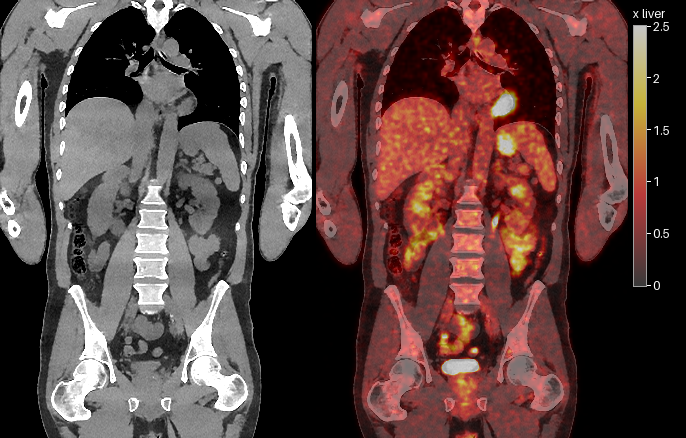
FDG PET/CT, coronal slice; CT on the left, PET fused with CT on the right.
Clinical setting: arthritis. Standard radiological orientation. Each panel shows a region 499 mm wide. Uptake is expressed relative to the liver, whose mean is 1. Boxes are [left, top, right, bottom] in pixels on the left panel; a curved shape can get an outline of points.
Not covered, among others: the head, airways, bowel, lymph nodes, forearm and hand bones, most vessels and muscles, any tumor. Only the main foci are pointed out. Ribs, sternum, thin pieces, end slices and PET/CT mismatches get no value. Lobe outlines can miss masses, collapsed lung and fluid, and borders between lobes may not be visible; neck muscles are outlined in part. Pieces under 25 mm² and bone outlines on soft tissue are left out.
The plane lies in the middle of the trunk.
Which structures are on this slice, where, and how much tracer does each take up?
Structures:
Left adrenal gland: [177, 158, 185, 167]
Urinary bladder: [131, 360, 159, 372]; peak above 2.5 times the liver's mean, the top of the scale
Left kidney: [180, 174, 219, 233]; mean uptake 1.3 times the liver's
Right kidney: [87, 184, 118, 234] and [121, 184, 127, 193]
Liver: [61, 96, 137, 199]; mean uptake on this slice 1.0 times the whole liver's mean
Left lower lobe: [178, 81, 239, 133]; mean uptake 0.3 times the liver's
Right lower lobe: [65, 78, 141, 113]; mean uptake 0.2 times the liver's
Right middle lobe: [70, 66, 129, 80]; mean uptake 0.2 times the liver's
Left upper lobe: [165, 6, 238, 92]; mean uptake 0.2 times the liver's
Right upper lobe: [74, 6, 153, 68]; mean uptake 0.2 times the liver's
Pancreas: [194, 164, 212, 174]; mean uptake 1.1 times the liver's
Spleen: [201, 124, 239, 189]; mean uptake 1.1 times the liver's
Stomach: [179, 124, 200, 154]; mean uptake 2.0 times the liver's
Myocardium: [179, 99, 193, 113]; peak above 2.5 times the liver's mean, the top of the scale
Left atrium: [143, 75, 170, 99]; mean uptake 0.8 times the liver's
Aorta: [156, 111, 177, 182] and [163, 39, 178, 57]; mean uptake 0.8 times the liver's
Left iliac vein: [162, 294, 182, 334]; mean uptake 0.7 times the liver's
Right iliac vein: [124, 298, 135, 323]
Inferior vena cava: [130, 103, 153, 180]; mean uptake 0.9 times the liver's
Portal and splenic vein: [197, 156, 204, 162]
Pulmonary artery: [173, 56, 187, 65] and [129, 66, 135, 70]; mean uptake 0.7 times the liver's
Left gluteus maximus: [226, 422, 239, 437]; mean uptake 0.2 times the liver's
Right gluteus maximus: [65, 433, 73, 437]
Left gluteus medius: [219, 292, 245, 368]; mean uptake 0.3 times the liver's
Right gluteus medius: [49, 298, 76, 383]; mean uptake 0.4 times the liver's
Left gluteus minimus: outline 216,315 219,320 218,334 220,343 231,367 229,371 224,368 214,349 212,324; mean uptake 0.4 times the liver's
Right gluteus minimus: outline 77,313 81,317 84,332 81,353 76,358 71,371 64,379 61,379 68,366 75,339 75,318; mean uptake 0.5 times the liver's
Left iliopsoas: [168, 211, 212, 331]; mean uptake 0.3 times the liver's
Right iliopsoas: [86, 219, 135, 337]; mean uptake 0.3 times the liver's
Left ilium and acetabulum: outline 219,280 224,280 228,287 221,295 211,322 210,343 216,354 214,358 200,358 193,366 188,366 186,368 186,381 182,381 182,369 192,334 208,313; mean uptake 0.6 times the liver's
Left inferior pubic (ischiopubic) ramus: [160, 395, 170, 409]; mean uptake 0.7 times the liver's
Right ilium and acetabulum: outline 73,284 78,284 87,313 104,337 106,352 111,360 114,381 110,381 107,369 94,362 82,362 79,358 85,346 85,330 79,308 72,295 68,292 68,289; mean uptake 0.6 times the liver's
Right inferior pubic (ischiopubic) ramus: [128, 397, 137, 411]; mean uptake 0.7 times the liver's
Sacrum: [147, 310, 154, 313]
Left femur: [191, 355, 247, 411]; mean uptake 0.3 times the liver's
Right femur: [51, 359, 106, 421]; mean uptake 0.4 times the liver's
Left humerus: [283, 111, 311, 203]; mean uptake 0.2 times the liver's
Right humerus: [15, 79, 31, 125]; mean uptake 0.2 times the liver's
Left scapula: outline 229,8 243,13 254,11 262,19 270,18 268,32 265,35 255,34 249,19 242,13; mean uptake 0.6 times the liver's
Right scapula: [46, 4, 86, 27]; mean uptake 0.6 times the liver's
Vertebrae (parts of 8 levels): [145, 0, 153, 2] and [164, 0, 172, 2] and [144, 1, 171, 22] and [152, 23, 163, 30] and [141, 185, 164, 203] and [138, 209, 167, 227] and [135, 233, 167, 252] and [133, 258, 167, 277] and [133, 283, 167, 303]; mean uptake 1.0 times the liver's
Right ribs: [132, 1, 140, 7] and [91, 23, 100, 30] and [75, 48, 81, 55] and [68, 65, 73, 74] and [63, 85, 67, 94] and [59, 103, 64, 112] and [60, 118, 64, 128] and [60, 141, 64, 154] and [56, 170, 60, 179] and [59, 203, 62, 209] and [68, 223, 70, 228]
Left ribs: [175, 4, 183, 10] and [213, 24, 221, 33] and [229, 49, 235, 55] and [236, 66, 241, 74] and [240, 83, 245, 89] and [240, 99, 246, 107] and [239, 113, 243, 124] and [239, 134, 243, 147] and [241, 161, 246, 173] and [241, 195, 243, 203] and [235, 223, 238, 229]
Increased uptake in or close to the left kidney lies at [196, 186, 205, 193]; peak uptake 2.4 times the liver's mean. Increased uptake in or close to the right kidney lies at [98, 204, 105, 210] and [107, 194, 111, 198]; highest among them: peak uptake 2.3 times the liver's mean.
There is a focus of increased uptake in the chest, near the midline, next to the aorta (peak uptake 1.6 times the liver's mean), at [157, 38, 162, 44].
There is also increased uptake at [199, 245, 208, 251], [126, 334, 130, 338] and [196, 259, 201, 262] (brightest of these: peak above 2.5 times the liver's mean, the top of the scale), outside the named organs. Uptake is also increased at [176, 216, 181, 226], [156, 348, 160, 352] and [114, 233, 119, 238] (brightest of these: peak above 2.5 times the liver's mean, the top of the scale).